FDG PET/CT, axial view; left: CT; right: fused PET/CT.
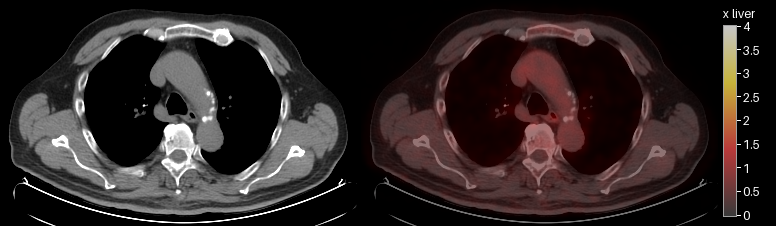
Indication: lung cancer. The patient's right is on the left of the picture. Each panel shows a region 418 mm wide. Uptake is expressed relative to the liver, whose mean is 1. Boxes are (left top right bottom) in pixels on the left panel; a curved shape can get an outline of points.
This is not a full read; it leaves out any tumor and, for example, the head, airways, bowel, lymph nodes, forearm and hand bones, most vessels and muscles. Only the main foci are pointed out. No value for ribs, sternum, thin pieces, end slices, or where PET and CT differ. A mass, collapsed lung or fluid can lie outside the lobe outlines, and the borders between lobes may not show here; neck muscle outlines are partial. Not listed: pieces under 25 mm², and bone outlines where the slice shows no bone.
The slice passes through the chest.
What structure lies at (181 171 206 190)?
Left paraspinal muscles, about 0.4 x liver.
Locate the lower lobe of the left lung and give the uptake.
At (202 140 257 173); about 0.2 x liver.
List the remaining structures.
Upper lobe of the left lung: (196 39 280 157); about 0.2 x liver
Left scapula: outline 293,146 297,146 303,150 303,154 288,158 274,174 254,181 249,185 245,193 241,191 257,178 265,177 274,172 285,160
Vertebrae (parts of two levels): (171 124 190 134) and (162 128 200 183); about 0.6 x liver
Right scapula: outline 62,135 67,139 68,145 78,161 82,165 100,173 112,187 107,188 100,175 78,164 73,153 68,148 55,146 52,143 53,139
Lower lobe of the right lung: (109 131 161 165)
Right paraspinal muscles: (146 168 173 189); about 0.4 x liver
Upper lobe of the right lung: (85 37 166 153); about 0.2 x liver
Sternum: (163 24 216 40)
Right ribs: (102 39 119 58) and (79 73 86 89) and (76 99 83 116) and (83 130 96 153)
Left ribs: (260 51 272 73) and (281 98 287 117) and (272 127 280 146) and (193 146 202 160) and (236 162 258 180)
Aorta: (164 52 209 111) and (196 120 222 151); about 0.6 x liver